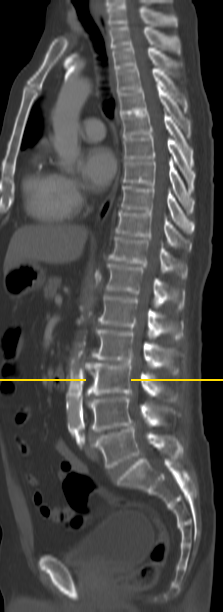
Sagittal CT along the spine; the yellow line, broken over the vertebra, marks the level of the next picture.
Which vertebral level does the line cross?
Level: L3.
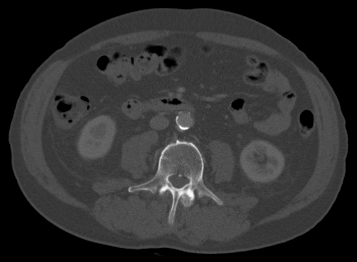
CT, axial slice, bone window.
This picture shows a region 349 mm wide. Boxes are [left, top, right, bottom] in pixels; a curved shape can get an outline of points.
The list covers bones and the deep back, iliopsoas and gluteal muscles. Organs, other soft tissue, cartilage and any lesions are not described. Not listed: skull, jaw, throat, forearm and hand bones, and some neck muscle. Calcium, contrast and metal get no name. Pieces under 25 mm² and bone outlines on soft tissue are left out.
Anatomy:
Part of L2: [182, 196, 189, 206]
L3 vertebra: outline 176,141 192,142 198,149 203,158 201,180 221,203 209,195 199,195 194,189 190,203 186,194 180,196 173,221 168,223 173,203 169,189 161,194 160,186 153,192 149,189 128,191 128,187 150,181 157,172 162,150
Left deep back muscles: [181, 201, 243, 241]
Right deep back muscles: [97, 195, 167, 235]
Left psoas: [210, 142, 233, 181]
Right psoas: [122, 132, 155, 174]